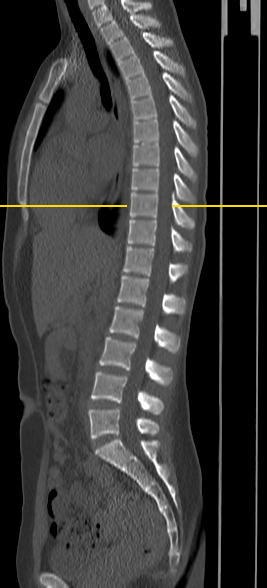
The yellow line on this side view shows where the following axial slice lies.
Level: T10.
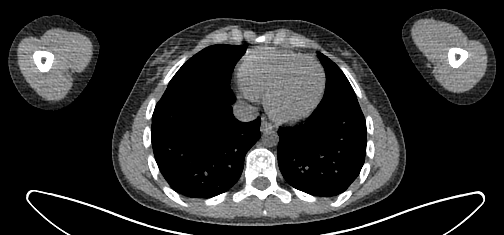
CT, axial slice, soft-tissue window.
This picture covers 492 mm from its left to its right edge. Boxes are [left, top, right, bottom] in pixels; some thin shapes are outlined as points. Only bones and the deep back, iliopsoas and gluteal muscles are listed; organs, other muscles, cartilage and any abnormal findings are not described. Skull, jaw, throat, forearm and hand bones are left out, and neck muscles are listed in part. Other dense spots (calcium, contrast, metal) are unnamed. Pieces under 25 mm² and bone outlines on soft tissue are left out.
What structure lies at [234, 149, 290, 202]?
T10 vertebra.
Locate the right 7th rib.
At [144, 128, 150, 147].
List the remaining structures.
Right 9th rib: [164, 188, 187, 205]
Left 5th rib: [343, 69, 360, 98]
Left 7th rib: [366, 142, 373, 158]
Left 10th rib: [293, 189, 313, 201]
Left 6th rib: [366, 117, 373, 133]
Left humerus: [448, 47, 467, 67]
Right 5th rib: [164, 60, 183, 84]
Right humerus: [33, 51, 53, 71]
Right 10th rib: [208, 192, 227, 204]
Left 8th rib: [360, 165, 368, 182]
Right deep back muscles: [218, 197, 260, 215]
Left deep back muscles: [268, 197, 314, 216]
Right 8th rib: [149, 157, 157, 179]
Right 6th rib: [146, 100, 154, 119]
Left 9th rib: [331, 192, 350, 205]
Sternum: [256, 37, 264, 41]